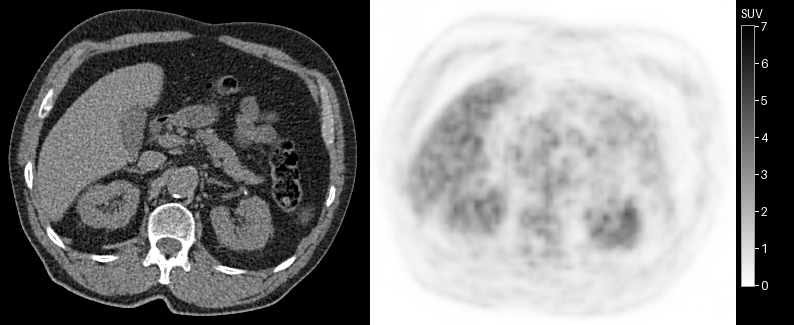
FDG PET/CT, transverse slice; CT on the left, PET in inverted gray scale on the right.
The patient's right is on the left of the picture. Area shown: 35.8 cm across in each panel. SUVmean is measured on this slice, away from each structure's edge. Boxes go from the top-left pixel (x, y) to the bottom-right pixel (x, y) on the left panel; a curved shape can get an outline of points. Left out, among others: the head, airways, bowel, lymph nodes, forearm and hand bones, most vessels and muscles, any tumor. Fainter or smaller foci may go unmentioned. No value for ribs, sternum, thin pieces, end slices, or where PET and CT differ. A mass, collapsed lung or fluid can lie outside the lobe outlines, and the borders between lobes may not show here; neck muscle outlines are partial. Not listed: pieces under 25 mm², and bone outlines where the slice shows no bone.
Abdomen.
Left adrenal gland: (207, 177) to (229, 187). The right adrenal gland is at (126, 168) to (145, 173). Gallbladder (119, 105) to (146, 141): SUVmean about 1.0, below the liver. The left kidney is at (210, 196) to (272, 249), SUVmean about 3.0, above the liver. The right kidney is at (76, 180) to (138, 228), SUVmean about 2.7, similar to the liver. Liver, (36, 63) to (163, 219), SUVmean about 2.4. Pancreas, outline (206, 128) (214, 129) (218, 138) (234, 149) (240, 164) (263, 179) (250, 184) (227, 175) (222, 160) (195, 138) (198, 129), SUVmean about 1.8, below the liver. Spleen at (303, 211) to (308, 221). Stomach (176, 105) to (217, 127): SUVmean about 1.1, below the liver. Aorta (167, 166) to (198, 196): SUVmean about 2.5, similar to the liver. The inferior vena cava is at (138, 151) to (165, 170), SUVmean about 2.0, below the liver. Portal and splenic vein: (158, 134) to (185, 147) and (212, 154) to (220, 167). The left deep back muscles are at (173, 263) to (257, 302), SUVmean about 0.7. Right deep back muscles, (75, 257) to (155, 290), SUVmean about 0.7. Right psoas at (141, 225) to (145, 235). Vertebrae (parts of two levels), (144, 203) to (194, 270) and (152, 254) to (180, 282), SUVmean about 2.2. Right ribs: (40, 90) to (51, 117) and (25, 162) to (31, 186) and (47, 226) to (62, 246) and (92, 255) to (114, 260). Left ribs: (330, 130) to (334, 141) and (327, 186) to (334, 205) and (275, 256) to (295, 270) and (217, 267) to (243, 272).
On PET there is increased uptake at (254, 211) to (261, 219), in or next to the left kidney (peak SUV 4.5 in this picture).